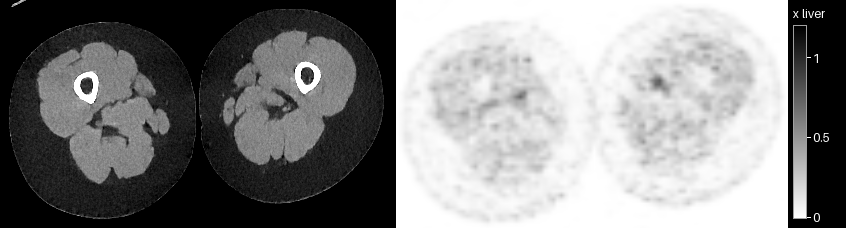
18F-FDG PET/CT, axial slice; CT on the left, PET in inverted gray scale on the right.
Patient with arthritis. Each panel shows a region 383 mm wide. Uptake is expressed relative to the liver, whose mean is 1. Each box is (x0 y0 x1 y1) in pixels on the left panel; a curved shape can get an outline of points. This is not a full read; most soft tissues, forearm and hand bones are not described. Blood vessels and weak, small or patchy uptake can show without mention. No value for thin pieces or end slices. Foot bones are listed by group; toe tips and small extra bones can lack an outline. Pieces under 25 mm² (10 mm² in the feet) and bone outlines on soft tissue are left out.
Thighs.
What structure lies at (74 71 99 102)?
Right femur, about 0.1 x liver.
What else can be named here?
Left femur: (295 60 321 93); about 0.1 x liver